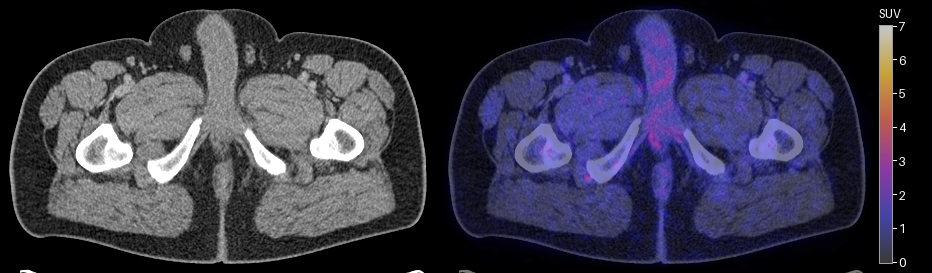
18F-FDG PET/CT, axial view; left: CT; right: fused PET/CT.
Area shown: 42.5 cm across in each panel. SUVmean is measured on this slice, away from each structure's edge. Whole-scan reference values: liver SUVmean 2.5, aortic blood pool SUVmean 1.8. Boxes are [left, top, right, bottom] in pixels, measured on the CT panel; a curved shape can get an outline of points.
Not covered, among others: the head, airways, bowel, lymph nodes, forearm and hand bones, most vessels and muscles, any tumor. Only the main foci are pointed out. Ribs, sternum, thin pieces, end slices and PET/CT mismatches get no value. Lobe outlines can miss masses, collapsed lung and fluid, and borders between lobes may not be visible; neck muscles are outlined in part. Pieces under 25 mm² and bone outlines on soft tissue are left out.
Pelvis.
Left gluteus maximus [259, 172, 389, 234]: SUVmean about 0.6. Right gluteus maximus, [58, 181, 190, 234], SUVmean about 0.7. Left inferior pubic (ischiopubic) ramus and ischium, outline 245,128 250,129 266,151 284,163 284,173 269,173 257,163 245,136, SUVmean about 1.0. The right inferior pubic (ischiopubic) ramus and ischium are at outline 199,118 198,133 179,170 164,182 154,179 148,163 170,154, SUVmean about 1.2. The left femur is at [310, 119, 363, 160], SUVmean about 1.1. Right femur [76, 124, 131, 172]: SUVmean about 1.1.